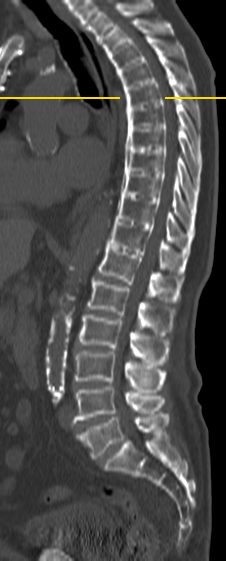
Sagittal CT along the spine; the yellow line, broken over the vertebra, marks the level of the next picture.
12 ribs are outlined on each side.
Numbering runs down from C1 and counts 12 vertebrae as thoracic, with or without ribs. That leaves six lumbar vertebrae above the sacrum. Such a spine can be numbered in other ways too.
Level: T6.
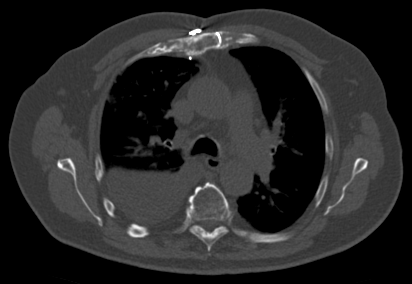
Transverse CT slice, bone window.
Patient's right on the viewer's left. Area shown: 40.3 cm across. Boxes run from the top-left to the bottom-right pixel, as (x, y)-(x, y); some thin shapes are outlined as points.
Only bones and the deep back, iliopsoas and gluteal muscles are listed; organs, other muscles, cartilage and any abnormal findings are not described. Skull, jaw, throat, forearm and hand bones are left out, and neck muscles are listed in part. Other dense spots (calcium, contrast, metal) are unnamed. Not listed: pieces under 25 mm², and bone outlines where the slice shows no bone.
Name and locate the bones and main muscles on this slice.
The T6 vertebra is at (190, 183)-(228, 221) and outline (193, 226) (197, 230) (209, 234) (214, 230) (222, 230) (223, 228) (227, 232) (217, 238) (208, 249) (202, 239) (190, 232) (190, 228). Left rib 3 at (245, 34)-(257, 42). Left rib 4: (305, 71)-(328, 113). The left rib 5 is at (325, 135)-(332, 159). The left rib 6 is at (315, 177)-(326, 207). The left rib 7 is at (232, 227)-(289, 241) and (227, 217)-(231, 226). Right rib 3: (125, 45)-(158, 64). Right rib 4: (96, 157)-(103, 181). The right rib 5 is at (104, 199)-(114, 216). The right rib 6 is at (128, 225)-(148, 236). The right rib 7 is at (175, 217)-(191, 231). Sternum: (191, 30)-(226, 55). Left scapula: outline (357, 158) (365, 159) (367, 166) (354, 176) (346, 187) (342, 199) (326, 213) (327, 208) (340, 197) (344, 185) (351, 177) (353, 165). The right scapula is at outline (64, 158) (72, 160) (78, 190) (91, 210) (100, 218) (101, 224) (80, 198) (73, 177) (57, 166) (58, 160). Left paraspinal muscles at (215, 237)-(249, 256). Right paraspinal muscles at (167, 235)-(203, 254).